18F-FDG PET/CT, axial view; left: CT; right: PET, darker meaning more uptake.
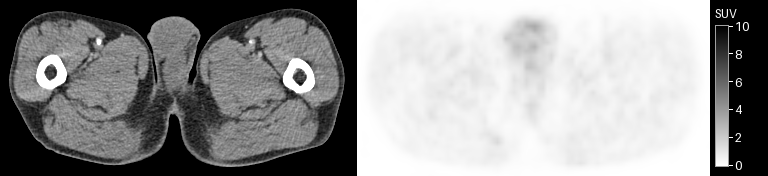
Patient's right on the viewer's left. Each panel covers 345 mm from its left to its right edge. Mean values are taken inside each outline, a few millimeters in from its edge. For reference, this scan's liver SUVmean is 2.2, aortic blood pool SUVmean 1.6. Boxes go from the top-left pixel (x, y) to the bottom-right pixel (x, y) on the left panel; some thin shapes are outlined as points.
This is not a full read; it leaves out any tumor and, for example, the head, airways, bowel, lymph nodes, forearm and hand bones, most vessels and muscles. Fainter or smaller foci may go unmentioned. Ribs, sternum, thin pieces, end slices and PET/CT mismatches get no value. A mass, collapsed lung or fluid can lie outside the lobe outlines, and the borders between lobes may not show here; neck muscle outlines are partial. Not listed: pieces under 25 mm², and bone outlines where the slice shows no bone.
Level of the upper thighs, below the pelvic bones.
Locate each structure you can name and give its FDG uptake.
The left gluteus maximus is at (217, 103) to (312, 153), SUVmean 0.6. Right gluteus maximus (46, 102) to (129, 153): SUVmean 0.5. Left femur (283, 58) to (314, 93): SUVmean 0.4. Right femur, (36, 54) to (66, 89), SUVmean 0.5.